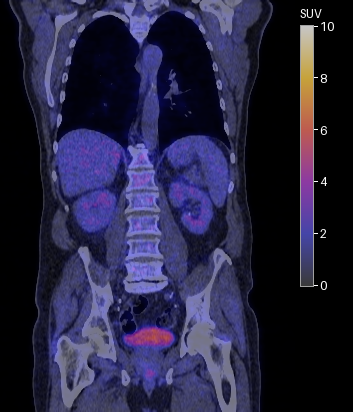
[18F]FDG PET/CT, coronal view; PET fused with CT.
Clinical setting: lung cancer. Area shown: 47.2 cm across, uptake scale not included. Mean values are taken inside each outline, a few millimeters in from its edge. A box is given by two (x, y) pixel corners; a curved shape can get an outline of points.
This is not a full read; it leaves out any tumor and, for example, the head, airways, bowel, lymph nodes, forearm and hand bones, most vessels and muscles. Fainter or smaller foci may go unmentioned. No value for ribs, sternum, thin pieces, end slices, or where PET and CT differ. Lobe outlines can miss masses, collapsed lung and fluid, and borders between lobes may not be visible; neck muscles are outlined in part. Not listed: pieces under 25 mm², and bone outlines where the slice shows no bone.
The plane lies in the back part of the trunk.
Anatomy and uptake:
- Urinary bladder: (129, 328)-(173, 347); peak SUV 6.0 in this picture
- Left kidney: (169, 182)-(212, 233); SUVmean 2.3, above the liver
- Right kidney: (73, 189)-(115, 231); SUVmean 2.2, similar to the liver
- Liver: (58, 129)-(121, 196); SUVmean 2.0
- Left lower lobe: (158, 64)-(229, 149); SUVmean 0.4, well below the liver
- Right lower lobe: (57, 62)-(138, 147); SUVmean 0.4, well below the liver
- Left upper lobe: (147, 13)-(212, 74); SUVmean 0.3, well below the liver
- Right upper lobe: (70, 17)-(137, 68); SUVmean 0.4, well below the liver
- Spleen: (168, 135)-(227, 207); SUVmean 1.8, similar to the liver
- Stomach: (169, 152)-(191, 164)
- Aorta: (141, 45)-(161, 147); SUVmean 1.4, below the liver
- Pulmonary artery: (172, 81)-(177, 89)
- Left gluteus medius: (215, 262)-(241, 332); SUVmean 1.0
- Right gluteus medius: (52, 253)-(83, 340); SUVmean 1.0
- Left gluteus minimus: (208, 290)-(228, 334); SUVmean 0.9
- Right gluteus minimus: outline (87, 292) (90, 294) (91, 306) (83, 327) (78, 332) (65, 336) (66, 331) (70, 330) (76, 323); SUVmean 1.1
- Left iliopsoas: outline (161, 191) (168, 211) (184, 243) (184, 274) (187, 275) (200, 262) (209, 262) (210, 264) (208, 276) (193, 293) (185, 293) (183, 291) (181, 279) (169, 271) (166, 265) (161, 244) (163, 230) (159, 224) (162, 208) (158, 203) (158, 197); SUVmean 1.0
- Right psoas: (105, 193)-(126, 267); SUVmean 1.0
- Right iliopsoas: (91, 262)-(104, 278)
- Left ilium and acetabulum: outline (216, 247) (221, 249) (229, 258) (229, 263) (226, 259) (222, 260) (215, 272) (208, 292) (207, 314) (214, 327) (211, 330) (197, 330) (189, 339) (189, 347) (193, 353) (185, 353) (180, 357) (183, 328) (187, 317) (185, 300) (188, 294) (193, 294) (200, 290) (209, 280) (213, 269) (213, 253); SUVmean 1.0
- Left inferior pubic (ischiopubic) ramus: (166, 369)-(172, 383)
- Right ilium and acetabulum: outline (79, 247) (87, 247) (93, 280) (98, 285) (105, 286) (107, 282) (105, 275) (107, 275) (109, 306) (107, 307) (106, 317) (112, 345) (114, 346) (115, 360) (99, 355) (98, 348) (100, 343) (98, 339) (89, 338) (82, 330) (91, 314) (93, 292) (84, 260) (80, 256); SUVmean 0.9
- Right inferior pubic (ischiopubic) ramus and ischium: (121, 371)-(128, 385)
- Sacrum: (124, 281)-(164, 293) and (108, 285)-(111, 299); SUVmean 1.6
- Left clavicle: (192, 0)-(200, 1)
- Right clavicle: (71, 0)-(84, 3)
- Left femur: (187, 328)-(235, 411); SUVmean 0.6
- Right femur: (55, 333)-(103, 409); SUVmean 0.6
- Left humerus: (224, 0)-(241, 8)
- Left scapula: (199, 0)-(232, 35); SUVmean 0.8
- Right scapula: outline (58, 11) (62, 13) (75, 11) (75, 14) (71, 20) (62, 24) (56, 36) (49, 75) (49, 89) (53, 104) (49, 106) (44, 75) (54, 44) (54, 21); SUVmean 1.1
- Vertebrae (parts of 9 levels): (143, 0)-(162, 10) and (124, 4)-(134, 10) and (124, 11)-(149, 33) and (133, 34)-(146, 44) and (131, 150)-(150, 168) and (126, 170)-(156, 190) and (126, 193)-(157, 212) and (127, 215)-(157, 235) and (126, 238)-(157, 257) and (126, 262)-(162, 280); SUVmean 2.0
- Right ribs: (94, 11)-(128, 21) and (77, 24)-(83, 31) and (69, 39)-(74, 48) and (65, 56)-(70, 65) and (62, 73)-(67, 81) and (60, 92)-(64, 102) and (57, 114)-(61, 126) and (53, 140)-(56, 153) and (52, 170)-(55, 179) and (65, 204)-(67, 211)
- Left ribs: (163, 2)-(167, 5) and (185, 11)-(193, 18) and (150, 15)-(156, 23) and (199, 24)-(203, 33) and (206, 41)-(211, 50) and (212, 62)-(217, 70) and (216, 81)-(220, 89) and (219, 97)-(224, 109) and (223, 122)-(227, 134) and (230, 152)-(234, 162) and (229, 182)-(232, 192)